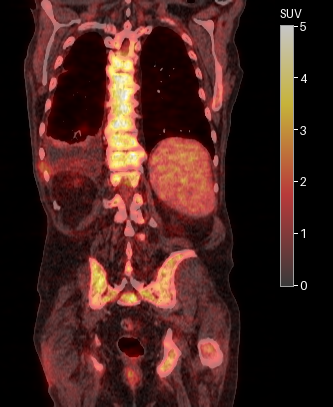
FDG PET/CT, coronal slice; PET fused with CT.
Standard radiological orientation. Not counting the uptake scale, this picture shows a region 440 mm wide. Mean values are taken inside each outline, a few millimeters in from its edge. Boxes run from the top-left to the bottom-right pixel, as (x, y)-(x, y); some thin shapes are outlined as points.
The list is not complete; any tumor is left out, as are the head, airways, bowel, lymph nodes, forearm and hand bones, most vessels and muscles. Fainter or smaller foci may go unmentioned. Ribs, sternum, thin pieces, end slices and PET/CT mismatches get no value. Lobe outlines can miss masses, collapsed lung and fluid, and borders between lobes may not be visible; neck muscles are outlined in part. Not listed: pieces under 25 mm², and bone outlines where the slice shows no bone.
The plane lies in the back part of the trunk.
Left lower lobe at (140, 39)-(212, 157). Right lower lobe at (46, 60)-(104, 143). Left upper lobe: (148, 28)-(184, 52). The right upper lobe is at (62, 34)-(104, 72), SUVmean about 0.3. Spleen at (150, 139)-(212, 217). Left deep back muscles, (134, 240)-(154, 265) and (130, 4)-(148, 27) and (141, 229)-(145, 232), SUVmean about 0.8. The right deep back muscles are at (91, 218)-(123, 278) and (104, 4)-(125, 27), SUVmean about 0.6. Left gluteus maximus, (197, 383)-(210, 404), SUVmean about 0.6. Right gluteus maximus, (41, 281)-(80, 406), SUVmean about 0.7. Left gluteus medius, (177, 259)-(224, 337), SUVmean about 0.6. Right gluteus medius (76, 263)-(89, 290): SUVmean about 0.8. Left psoas: (144, 180)-(151, 203). Left ilium, (152, 249)-(194, 308), SUVmean about 2.4. Left hip bone (156, 328)-(179, 376): SUVmean about 2.2. Right ilium, (89, 257)-(106, 308), SUVmean about 3.0. The right ischium is at (91, 356)-(102, 370). Sacrum outline (131, 276) (136, 281) (141, 281) (143, 287) (146, 287) (151, 281) (153, 283) (151, 288) (155, 293) (155, 297) (159, 298) (156, 307) (153, 303) (141, 297) (141, 294) (130, 280) and outline (123, 278) (125, 278) (125, 284) (122, 288) (113, 297) (109, 297) (104, 302) (104, 305) (100, 307) (99, 296) (104, 296) (107, 293) (107, 285) (113, 289) (114, 285) (121, 284) (121, 279) and (117, 294)-(139, 305): SUVmean about 2.8. Left femur, (198, 338)-(222, 368), SUVmean about 1.8. The left scapula is at outline (205, 19) (212, 21) (213, 50) (221, 73) (221, 102) (217, 110) (212, 110) (215, 85) (215, 60) (212, 53) (212, 41) (209, 34) (204, 33) (196, 22) (204, 21) and (215, 0)-(231, 5), SUVmean about 1.5. The right scapula is at outline (43, 0) (48, 0) (53, 18) (57, 23) (72, 23) (79, 19) (78, 22) (71, 25) (61, 25) (54, 32) (47, 54) (45, 83) (42, 82) (43, 64) (46, 47) (52, 35) (53, 24) (41, 5), SUVmean about 1.2. Vertebrae (parts of 17 levels) (126, 0)-(129, 3) and (126, 9)-(129, 16) and (124, 21)-(130, 31) and (107, 24)-(142, 40) and (115, 39)-(122, 50) and (126, 39)-(135, 57) and (115, 53)-(122, 57) and (109, 56)-(133, 72) and (109, 73)-(136, 85) and (109, 88)-(135, 102) and (107, 103)-(136, 113) and (105, 116)-(136, 132) and (105, 133)-(140, 151) and (107, 150)-(143, 170) and (110, 173)-(139, 187) and outline (116, 193) (125, 206) (125, 218) (122, 222) (119, 220) (120, 210) (117, 205) (112, 205) (111, 207) (105, 207) (103, 205) (103, 199) (111, 201) and (130, 193)-(141, 220) and (138, 210)-(142, 222) and (114, 212)-(118, 220) and (149, 218)-(155, 226) and (124, 219)-(133, 235) and (140, 234)-(144, 239) and (126, 242)-(131, 258) and (124, 261)-(131, 275): SUVmean about 3.6. Right ribs: (79, 23)-(105, 29) and (104, 36)-(113, 48) and (63, 38)-(73, 48) and (109, 53)-(111, 59) and (55, 56)-(61, 68) and (49, 79)-(55, 91) and (45, 99)-(49, 112) and (39, 124)-(44, 136) and (39, 148)-(44, 158) and (44, 171)-(47, 181) and (53, 201)-(59, 209). The left ribs are at (161, 19)-(173, 23) and (144, 26)-(150, 33) and (182, 34)-(191, 44) and (135, 41)-(139, 52) and (188, 51)-(196, 61) and (196, 69)-(200, 78) and (199, 90)-(204, 98) and (204, 109)-(210, 119) and (211, 131)-(214, 142) and (213, 156)-(217, 166) and (213, 184)-(217, 190).